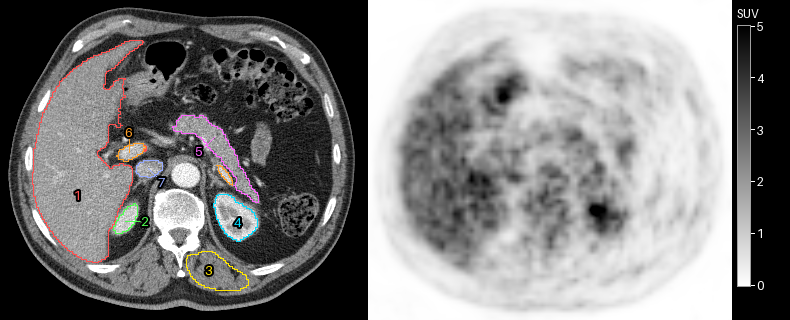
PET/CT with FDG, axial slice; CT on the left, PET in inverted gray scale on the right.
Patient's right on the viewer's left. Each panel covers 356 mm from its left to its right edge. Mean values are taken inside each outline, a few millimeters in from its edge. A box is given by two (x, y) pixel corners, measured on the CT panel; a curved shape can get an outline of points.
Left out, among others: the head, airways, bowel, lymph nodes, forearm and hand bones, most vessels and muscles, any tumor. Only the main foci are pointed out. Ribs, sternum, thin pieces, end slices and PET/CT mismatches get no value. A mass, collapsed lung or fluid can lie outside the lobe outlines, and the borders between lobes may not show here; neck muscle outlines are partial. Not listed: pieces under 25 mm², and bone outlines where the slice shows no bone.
The slice passes through the abdomen.
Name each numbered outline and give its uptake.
1: liver, SUVmean 2.9 away from the focus
2: right kidney
3: left deep back muscles, SUVmean 0.8
4: left kidney, SUVmean 3.7, above the liver
5: pancreas, SUVmean 2.2, below the liver
6: portal and splenic vein, SUVmean 2.6, similar to the liver
7: inferior vena cava, SUVmean 2.2, below the liver
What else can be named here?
Left adrenal gland: (209, 171)-(225, 187)
Right adrenal gland: (132, 178)-(149, 190)
Stomach: (123, 38)-(189, 100); SUVmean 1.3; within 1 cm of its outline or inside it: peak above SUV 5, the top of the scale
Aorta: (172, 163)-(200, 187); SUVmean 2.7, similar to the liver
Right deep back muscles: (112, 249)-(174, 290); SUVmean 1.0
Vertebrae (parts of two levels): (153, 189)-(203, 242) and outline (159, 240) (171, 243) (178, 248) (187, 243) (197, 245) (182, 255) (182, 264) (179, 265) (176, 255) (159, 244) and (178, 271)-(183, 276); SUVmean 2.9
Right ribs: (38, 92)-(48, 111) and (26, 148)-(31, 170) and (33, 211)-(55, 244) and (89, 265)-(118, 271)
Left ribs: (324, 94)-(332, 116) and (333, 145)-(339, 162) and (323, 198)-(334, 224) and (250, 265)-(280, 274)
On PET there is increased uptake at (221, 204)-(238, 222), in or next to the left kidney (peak above SUV 5, the top of the scale).
A focus of increased uptake lies over the liver, at (101, 174)-(106, 182); peak above SUV 5, the top of the scale.